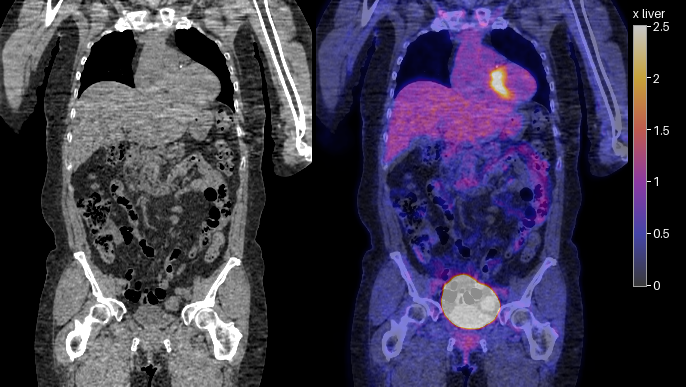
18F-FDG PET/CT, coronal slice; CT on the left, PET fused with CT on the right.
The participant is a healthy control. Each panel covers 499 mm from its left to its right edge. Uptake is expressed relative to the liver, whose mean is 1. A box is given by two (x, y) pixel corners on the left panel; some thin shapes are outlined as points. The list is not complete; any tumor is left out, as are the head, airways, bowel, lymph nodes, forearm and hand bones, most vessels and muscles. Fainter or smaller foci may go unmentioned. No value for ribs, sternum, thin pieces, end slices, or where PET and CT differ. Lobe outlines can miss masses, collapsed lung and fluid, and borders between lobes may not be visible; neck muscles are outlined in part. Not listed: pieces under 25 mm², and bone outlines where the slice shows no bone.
The plane lies in the middle of the trunk.
| Structure | Location | Uptake |
|---|---|---|
| bladder | (135, 308)-(172, 324) | peak above the display maximum of 2.5 x liver |
| gallbladder | (101, 142)-(111, 149) | - |
| liver | (70, 82)-(197, 171) | mean uptake on this slice 1.0 times the whole liver's mean |
| middle lobe of the right lung | (79, 63)-(132, 93) | about 0.3 x liver |
| upper lobe of the left lung | outline (190, 29) (193, 29) (215, 45) (223, 57) (229, 83) (233, 89) (231, 97) (233, 107) (224, 105) (218, 100) (222, 93) (222, 85) (218, 76) (206, 66) (193, 61) (185, 55) (175, 42) (175, 34) (177, 32) (187, 32) | about 0.2 x liver |
| upper lobe of the right lung | (86, 32)-(134, 65) | about 0.2 x liver |
| pancreas | outline (175, 144) (182, 144) (183, 147) (183, 154) (179, 160) (158, 159) (154, 156) (147, 156) (146, 162) (148, 165) (146, 166) (143, 187) (141, 190) (131, 190) (129, 186) (135, 180) (129, 178) (131, 170) (128, 168) (128, 164) (143, 152) (148, 154) (161, 148) (173, 147) | about 0.5 x liver |
| stomach with its contents | (189, 111)-(212, 141) | about 0.8 x liver |
| heart muscle | outline (192, 62) (204, 64) (212, 70) (218, 81) (218, 90) (215, 97) (201, 105) (193, 105) (186, 102) (172, 88) (174, 70) (183, 64) | about 1.7 x liver |
| right atrium | (133, 67)-(163, 100) | about 0.8 x liver |
| left ventricle | (182, 67)-(213, 100) | about 1.1 x liver |
| right ventricle | (163, 88)-(189, 106) | about 0.9 x liver |
| aorta | (140, 38)-(167, 85) | about 0.8 x liver |
| left external iliac artery | (176, 287)-(189, 292) | - |
| right iliac artery | (116, 279)-(123, 285) | - |
| left external iliac or femoral vein | (183, 292)-(190, 300) | - |
| right iliac or femoral vein | (115, 286)-(121, 294) | - |
| portal or splenic vein | (147, 157)-(165, 165) and (123, 126)-(128, 131) | - |
| pulmonary artery | (163, 50)-(176, 66) | about 0.8 x liver |
| left gluteus medius | (225, 271)-(246, 313) | about 0.4 x liver |
| right gluteus medius | (54, 270)-(73, 311) | about 0.4 x liver |
| left gluteus minimus | (218, 273)-(234, 316) | about 0.3 x liver |
| right gluteus minimus | (75, 265)-(87, 297) | about 0.3 x liver |
| left iliopsoas muscle | outline (222, 262) (225, 262) (224, 269) (218, 278) (213, 281) (203, 298) (196, 301) (193, 300) (193, 280) (196, 277) (204, 279) (209, 276) | about 0.3 x liver |
| right iliopsoas muscle | (90, 264)-(115, 297) | about 0.4 x liver |
| left iliac bone and acetabulum | outline (230, 257) (239, 259) (239, 264) (229, 268) (222, 282) (215, 289) (213, 304) (199, 308) (195, 312) (196, 316) (195, 313) (189, 323) (185, 324) (181, 316) (183, 308) (188, 303) (204, 300) (214, 281) (219, 278) (225, 269) | about 0.6 x liver |
| left ischiopubic ramus | (163, 337)-(170, 352) | - |
| right pelvic bone around the acetabulum | outline (79, 251) (83, 252) (85, 261) (101, 295) (104, 298) (115, 299) (123, 303) (125, 313) (120, 320) (117, 320) (105, 305) (96, 300) (82, 264) (74, 256) (74, 252) | about 0.6 x liver |
| right ischiopubic ramus | (131, 337)-(138, 351) | - |
| left clavicle | (160, 9)-(173, 25) | about 0.8 x liver |
| right clavicle | (123, 10)-(145, 27) | about 0.6 x liver |
| left femur | (194, 308)-(240, 360) | about 0.3 x liver |
| right femur | (66, 302)-(109, 360) | about 0.3 x liver |
| left humerus | outline (252, 0) (266, 0) (288, 74) (301, 104) (304, 117) (304, 132) (301, 140) (307, 147) (303, 154) (298, 153) (296, 149) (294, 117) | about 0.3 x liver |
| right humerus | (46, 0)-(61, 25) | about 0.3 x liver |
| sternum | (142, 21)-(160, 28) | - |
| right ribs | (115, 18)-(128, 30) and (101, 31)-(109, 34) and (87, 43)-(92, 47) and (82, 57)-(85, 63) and (76, 72)-(79, 78) and (74, 88)-(76, 97) and (71, 108)-(74, 116) and (68, 132)-(70, 141) and (65, 160)-(70, 169) | - |
| left ribs | (176, 18)-(191, 28) and (197, 28)-(203, 33) and (216, 41)-(220, 46) and (224, 53)-(229, 58) and (229, 67)-(231, 74) and (233, 82)-(236, 90) and (235, 100)-(237, 110) and (237, 125)-(240, 135) and (240, 157)-(243, 168) | - |
On PET there is increased uptake at (125, 274)-(183, 327), in or next to the bladder (peak above the display maximum of 2.5 x liver). The bladder's uptake reaches beyond its CT outline.